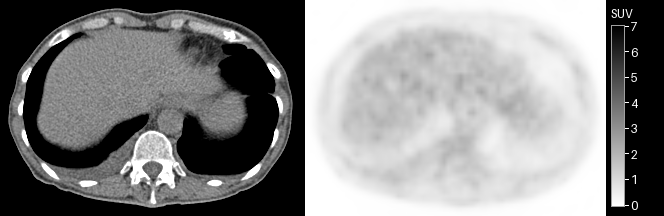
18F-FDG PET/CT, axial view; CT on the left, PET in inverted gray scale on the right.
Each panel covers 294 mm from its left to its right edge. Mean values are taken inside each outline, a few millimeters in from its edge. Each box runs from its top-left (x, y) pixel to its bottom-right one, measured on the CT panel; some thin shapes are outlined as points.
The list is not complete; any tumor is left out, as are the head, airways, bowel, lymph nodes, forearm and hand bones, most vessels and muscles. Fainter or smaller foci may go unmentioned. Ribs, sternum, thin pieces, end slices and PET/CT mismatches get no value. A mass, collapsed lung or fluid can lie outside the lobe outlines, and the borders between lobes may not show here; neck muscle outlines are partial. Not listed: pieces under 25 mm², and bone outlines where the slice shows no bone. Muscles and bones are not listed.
Level of the lung bases and upper abdomen.
Liver (36, 29) to (218, 147): SUVmean 1.7. Left lower lobe (178, 49) to (277, 175): SUVmean 0.6, well below the liver. The right lower lobe is at outline (70, 37) (44, 69) (34, 113) (37, 135) (47, 145) (73, 154) (75, 159) (89, 152) (91, 156) (118, 126) (139, 117) (144, 119) (137, 130) (89, 165) (61, 165) (45, 160) (35, 152) (25, 130) (24, 100) (28, 77) (36, 63) (53, 46). The left upper lobe is at (224, 45) to (244, 53). The spleen is at (204, 105) to (244, 133). The stomach is at (187, 94) to (226, 121). Aorta, (158, 108) to (183, 133), SUVmean 1.3, below the liver. Inferior vena cava (121, 100) to (140, 115): SUVmean 1.2, below the liver.